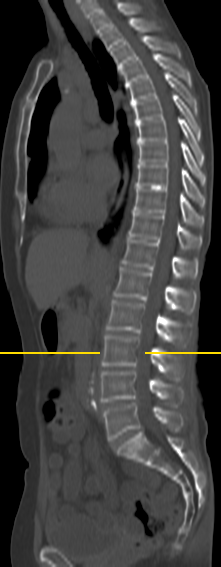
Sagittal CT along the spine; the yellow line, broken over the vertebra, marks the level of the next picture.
The line runs through the body of L3.
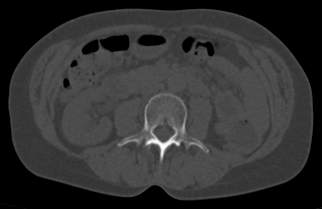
Transverse CT slice, bone window.
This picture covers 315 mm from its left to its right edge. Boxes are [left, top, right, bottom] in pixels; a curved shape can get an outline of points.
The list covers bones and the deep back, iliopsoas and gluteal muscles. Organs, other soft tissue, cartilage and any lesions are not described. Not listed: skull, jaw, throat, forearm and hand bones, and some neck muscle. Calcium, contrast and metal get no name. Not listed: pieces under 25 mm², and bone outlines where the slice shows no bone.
On this slice:
- L3: outline 160,93 170,93 182,99 187,110 185,134 202,142 207,152 197,144 186,146 184,141 180,141 179,144 169,144 160,161 160,147 154,143 146,144 145,138 139,143 132,140 118,144 121,139 137,135 145,128 146,104 152,96
- Left paraspinal muscles: [166, 150, 224, 188]
- Right paraspinal muscles: [91, 147, 156, 185]
- Left psoas muscle: [191, 98, 210, 137]
- Right psoas muscle: [115, 99, 140, 132]